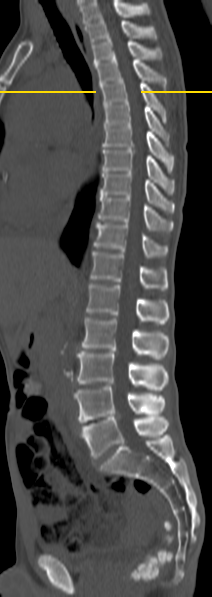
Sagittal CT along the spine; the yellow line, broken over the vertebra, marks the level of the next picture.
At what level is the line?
The line crosses the T5 vertebral body.
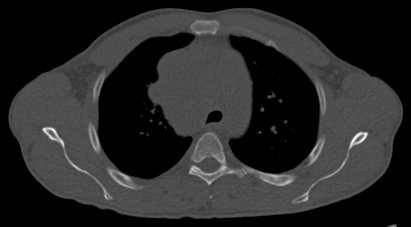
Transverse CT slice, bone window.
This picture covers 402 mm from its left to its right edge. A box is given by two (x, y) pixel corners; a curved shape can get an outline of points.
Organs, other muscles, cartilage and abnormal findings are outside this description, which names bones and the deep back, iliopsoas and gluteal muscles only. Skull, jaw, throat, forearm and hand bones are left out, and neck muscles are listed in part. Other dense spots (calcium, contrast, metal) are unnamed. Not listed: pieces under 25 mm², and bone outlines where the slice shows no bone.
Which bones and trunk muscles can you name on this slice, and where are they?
On this slice:
- T5 vertebra: (188, 132)-(242, 184)
- Left 2nd rib: (265, 40)-(280, 51)
- Left 3rd rib: (316, 83)-(324, 114)
- Left 4th rib: (309, 138)-(323, 165)
- Left 5th rib: outline (242, 166) (266, 174) (294, 177) (291, 182) (284, 185) (275, 185) (262, 180) (253, 172) (247, 173)
- Right 3rd rib: (93, 74)-(103, 100)
- Right 4th rib: (88, 124)-(100, 153)
- Right 5th rib: (108, 169)-(141, 188)
- Sternum: (191, 20)-(219, 33)
- Left scapula: outline (360, 131) (365, 131) (367, 135) (362, 142) (350, 149) (343, 166) (334, 174) (317, 182) (311, 188) (306, 200) (293, 202) (313, 183) (340, 166) (351, 139)
- Right scapula: outline (46, 126) (55, 129) (63, 141) (69, 159) (97, 179) (111, 196) (110, 199) (105, 198) (102, 188) (91, 176) (76, 169) (67, 160) (61, 145) (50, 139) (42, 130)
- Left deep back muscles: (215, 177)-(249, 202)
- Right deep back muscles: (167, 178)-(206, 203)